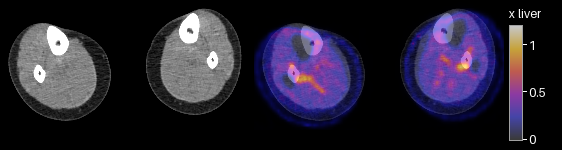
[18F]FDG PET/CT, transverse slice; CT on the left, PET fused with CT on the right.
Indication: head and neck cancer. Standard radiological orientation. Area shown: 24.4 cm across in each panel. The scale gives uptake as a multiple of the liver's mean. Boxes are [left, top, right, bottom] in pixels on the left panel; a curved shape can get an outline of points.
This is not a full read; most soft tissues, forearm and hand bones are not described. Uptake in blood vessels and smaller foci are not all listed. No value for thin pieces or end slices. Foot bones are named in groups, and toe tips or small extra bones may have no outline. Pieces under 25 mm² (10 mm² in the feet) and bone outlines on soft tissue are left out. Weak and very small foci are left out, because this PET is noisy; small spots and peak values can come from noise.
Lower legs.
On this slice:
Left fibula: [207, 51, 217, 68]
Right fibula: [33, 65, 44, 82]
Left tibia: [179, 13, 199, 44]; mean uptake 0.3 times the liver's
Right tibia: [46, 26, 68, 55]; mean uptake 0.3 times the liver's